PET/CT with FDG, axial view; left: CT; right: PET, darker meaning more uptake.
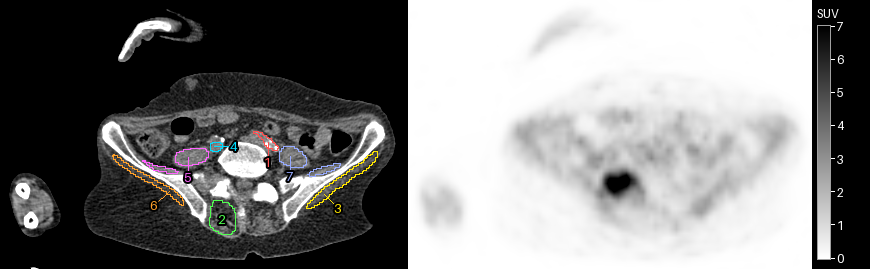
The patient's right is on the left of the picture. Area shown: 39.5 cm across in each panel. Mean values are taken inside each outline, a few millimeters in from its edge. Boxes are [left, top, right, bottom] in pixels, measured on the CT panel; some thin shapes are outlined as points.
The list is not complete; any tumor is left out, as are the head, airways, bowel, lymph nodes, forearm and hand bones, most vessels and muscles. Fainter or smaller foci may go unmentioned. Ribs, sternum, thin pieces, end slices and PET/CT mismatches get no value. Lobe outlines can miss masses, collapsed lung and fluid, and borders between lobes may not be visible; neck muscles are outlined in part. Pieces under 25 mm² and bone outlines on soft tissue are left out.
Pelvic level.
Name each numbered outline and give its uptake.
1: left iliac artery
2: right deep back muscles, SUVmean 1.1
3: left gluteus medius, SUVmean 1.1
4: right iliac vein
5: right psoas and iliacus, SUVmean 2.4
6: right gluteus medius
7: left psoas and iliacus, SUVmean 2.1
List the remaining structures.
Right iliac artery: [209, 135, 222, 142]
Left iliac vein: [243, 132, 263, 145]
Left deep back muscles: [249, 206, 280, 234]; SUVmean 1.2
Right gluteus maximus: [175, 205, 183, 211]
Left ilium: outline 372,120 382,126 382,141 362,161 316,190 287,222 283,203 298,190 303,178 323,177 345,165 360,147 366,126; SUVmean 2.1
Right ilium: outline 109,122 117,123 129,150 144,165 161,174 185,175 205,202 203,222 192,214 183,195 175,188 136,167 104,141 102,128; SUVmean 2.1
Sacrum: [193, 171, 228, 191] and [279, 177, 302, 193] and [261, 183, 275, 194]; overlapped by the focus
Vertebra: [218, 143, 271, 176] and [215, 189, 228, 196] and [255, 191, 271, 201]; SUVmean 2.2
There is a focus of increased uptake at the edge of the sacrum (peak above SUV 7, the top of the scale), at [195, 171, 229, 197].